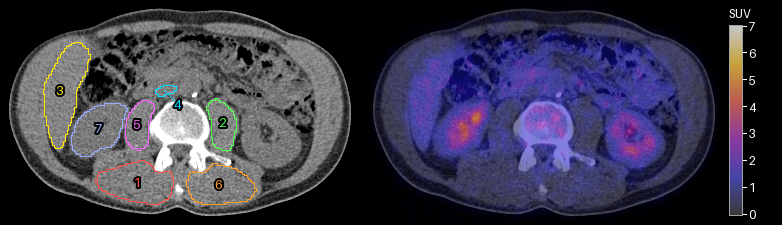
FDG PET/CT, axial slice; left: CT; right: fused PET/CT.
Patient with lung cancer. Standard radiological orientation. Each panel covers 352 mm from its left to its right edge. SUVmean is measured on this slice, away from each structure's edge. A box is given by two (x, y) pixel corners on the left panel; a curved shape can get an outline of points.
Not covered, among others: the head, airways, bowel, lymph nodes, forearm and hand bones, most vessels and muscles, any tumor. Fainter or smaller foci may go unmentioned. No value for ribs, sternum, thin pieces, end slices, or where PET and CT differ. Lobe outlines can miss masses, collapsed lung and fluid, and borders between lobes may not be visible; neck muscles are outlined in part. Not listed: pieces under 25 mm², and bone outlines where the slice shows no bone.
Abdomen.
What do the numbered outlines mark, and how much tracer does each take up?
1: right deep back muscles, SUVmean about 0.5
2: left psoas, SUVmean about 0.6
3: liver, SUVmean about 1.5
4: inferior vena cava
5: right psoas, SUVmean about 0.8
6: left deep back muscles, SUVmean about 0.6
7: right kidney, SUVmean about 2.6
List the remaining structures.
Gallbladder: (89, 43)-(99, 57)
Left kidney: (241, 111)-(301, 167); SUVmean about 2.1
Aorta: (178, 77)-(200, 94); SUVmean about 1.4
Vertebrae (parts of two levels): (151, 102)-(230, 170) and (163, 157)-(171, 167); SUVmean about 1.9
Increased uptake in or close to the right kidney lies at (97, 125)-(101, 135) and (108, 113)-(115, 121); highest among them: peak SUV 4.9 in this picture.